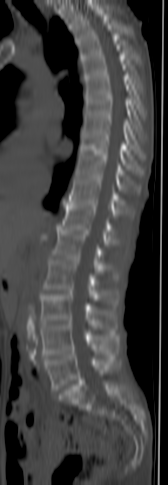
CT, side view through the middle of the spine, bone window.
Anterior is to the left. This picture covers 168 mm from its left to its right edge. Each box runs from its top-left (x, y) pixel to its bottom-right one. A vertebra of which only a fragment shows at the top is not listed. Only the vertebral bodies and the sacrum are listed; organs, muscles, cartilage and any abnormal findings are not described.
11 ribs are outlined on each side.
Levels are numbered from the top of the neck down, with 7 cervical, then 12 thoracic (whether or not they carry ribs), then lumbar. Counted this way, this spine has five lumbar vertebrae, the last being L5. Other ways of numbering can give other names.
The vertebral bodies shown are:
- T1: (54, 0) to (66, 10) (cut by the top edge)
- T2: (61, 8) to (79, 24)
- T3: (73, 23) to (91, 39)
- T4: (79, 39) to (100, 56)
- T5: (83, 55) to (106, 75)
- T6: (86, 80) to (109, 95)
- T7: (86, 95) to (112, 114)
- T8: (83, 119) to (109, 134)
- T9: (82, 140) to (107, 154)
- T10: (75, 155) to (104, 179)
- T11: (72, 183) to (99, 204)
- T12: (65, 208) to (93, 230)
- L1: (55, 230) to (84, 259)
- L2: (45, 260) to (74, 289)
- L3: (41, 295) to (71, 319)
- L4: (41, 325) to (73, 354)
- L5: (46, 355) to (79, 385)
- Sacrum and coccyx: (59, 380) to (145, 469)